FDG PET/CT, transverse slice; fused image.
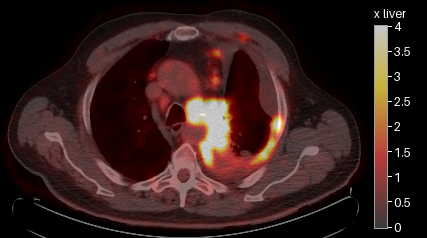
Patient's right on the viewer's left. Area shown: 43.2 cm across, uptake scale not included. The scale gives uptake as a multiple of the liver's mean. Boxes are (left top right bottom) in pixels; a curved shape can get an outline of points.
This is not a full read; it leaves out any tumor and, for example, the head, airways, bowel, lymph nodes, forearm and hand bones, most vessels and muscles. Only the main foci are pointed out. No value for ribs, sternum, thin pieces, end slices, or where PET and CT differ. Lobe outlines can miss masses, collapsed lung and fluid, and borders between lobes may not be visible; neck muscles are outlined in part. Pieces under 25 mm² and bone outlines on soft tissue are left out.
Thoracic level.
| Structure | Location | Uptake |
|---|---|---|
| upper lobe of the right lung | (90 40 169 179) | about 0.3 x liver |
| aorta | (158 62 198 95) and (183 114 211 147) | about 0.7 x liver |
| left paraspinal muscles | (188 189 215 207) | about 0.4 x liver |
| right paraspinal muscles | (149 188 178 204) | about 0.5 x liver |
| left scapula | outline 310,146 316,147 317,152 312,155 303,155 295,171 282,181 269,186 263,193 262,199 245,199 246,195 256,195 272,182 288,175 295,168 303,150 | - |
| right scapula | outline 47,132 56,132 61,138 65,152 70,161 86,176 94,180 103,188 111,191 113,194 108,195 98,193 97,185 84,176 68,161 63,147 57,141 50,140 45,135 | - |
| sternum | (172 26 199 39) | - |
| vertebrae (parts of two levels) | (172 144 196 170) and outline 174,168 178,168 175,175 180,183 184,184 192,171 194,178 205,184 211,192 207,194 193,186 168,186 155,191 154,187 158,183 171,177 and (178 188 188 205) | about 0.8 x liver |
| right ribs | (83 82 95 130) and (100 162 123 185) and outline 170,164 171,171 165,178 155,182 147,189 135,188 137,187 135,185 162,173 | - |
| left ribs | outline 271,72 282,90 286,107 285,121 277,140 279,106 and outline 198,167 204,176 224,186 225,191 218,191 200,179 196,173 and (239 168 263 187) | - |
Increased uptake in the chest, left of the midline, next to the aorta covers (184 95 241 168) (peak above the display maximum of 4 x liver). An area of increased uptake lies in the chest, left of the midline, next to a left rib, covering (246 114 282 166); peak above the display maximum of 4 x liver. Focal uptake in the chest, left of the midline, at (212 50 220 57): up to 2.4 x liver. Focal uptake in the chest, left of the midline, at (210 74 218 84): up to 2.1 x liver.